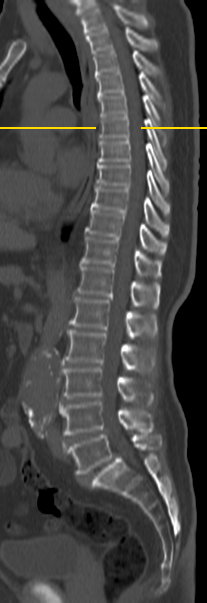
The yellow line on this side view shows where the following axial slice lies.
The line runs through the body of T6.
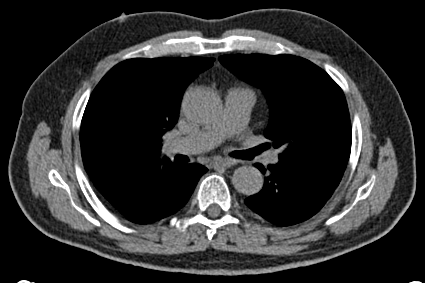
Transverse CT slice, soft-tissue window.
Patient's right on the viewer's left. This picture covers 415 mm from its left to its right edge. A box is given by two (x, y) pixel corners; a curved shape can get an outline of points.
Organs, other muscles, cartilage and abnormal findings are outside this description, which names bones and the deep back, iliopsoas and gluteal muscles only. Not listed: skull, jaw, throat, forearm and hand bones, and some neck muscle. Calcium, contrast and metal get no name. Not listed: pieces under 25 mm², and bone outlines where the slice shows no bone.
Anatomy:
- Part of T5: (207, 229)-(215, 237)
- T6 vertebra: (198, 175)-(229, 211) and (176, 214)-(238, 230)
- Left 4th rib: (278, 46)-(290, 53)
- Left 5th rib: (325, 66)-(347, 91)
- Left 6th rib: (350, 117)-(360, 173)
- Right 4th rib: (124, 45)-(150, 57)
- Right 5th rib: (73, 91)-(89, 130)
- Right 6th rib: outline (76, 166) (101, 205) (122, 226) (135, 231) (119, 230) (94, 210) (79, 183)
- Sternum: (198, 37)-(230, 52)
- Left scapula: outline (371, 178) (374, 179) (373, 185) (366, 197) (359, 199) (341, 217) (328, 223) (330, 218) (340, 214) (353, 203) (358, 189)
- Right scapula: outline (51, 170) (55, 170) (68, 186) (73, 202) (98, 224) (90, 221) (72, 204) (69, 194) (64, 188) (51, 182) (49, 178)
- Left deep back muscles: (216, 226)-(261, 247)
- Right deep back muscles: (164, 225)-(206, 247)